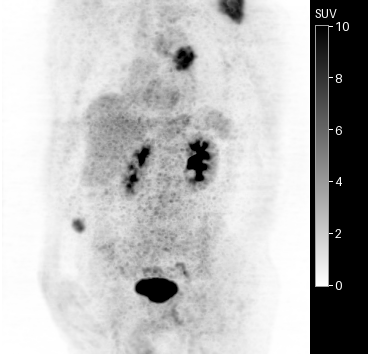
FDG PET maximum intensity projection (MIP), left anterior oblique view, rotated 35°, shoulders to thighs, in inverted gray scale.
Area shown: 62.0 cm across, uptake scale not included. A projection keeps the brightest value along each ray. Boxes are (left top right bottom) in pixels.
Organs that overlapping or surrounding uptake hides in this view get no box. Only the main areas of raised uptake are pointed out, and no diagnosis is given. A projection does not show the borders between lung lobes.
[{"structure": "liver", "location": "(75 94 162 191)", "uptake": "projected value about SUV 3.3"}, {"structure": "spleen", "location": "(180 103 230 140)", "uptake": "projected value about SUV 2.6"}, {"structure": "left kidney", "location": "(174 126 220 195)", "uptake": "peak above SUV 10, the top of the scale"}, {"structure": "right kidney", "location": "(114 134 158 201)", "uptake": "peak above SUV 10, the top of the scale"}, {"structure": "urinary bladder", "location": "(132 272 181 306)", "uptake": "peak above SUV 10, the top of the scale"}]
Increased uptake in the left lung field, in or next to the left upper lobe covers (162 45 198 72) (peak above SUV 10, the top of the scale). An area of increased uptake lies over the left humerus, covering (215 0 246 24); peak SUV 9.4 in this picture. There is a focus of increased uptake over the pancreas (peak SUV 5.8 in this picture), at (133 161 137 164). There is a focus of increased uptake in the chest, left of the midline (peak SUV 5.6 in this picture), at (155 34 169 55). A focus of increased uptake lies over the liver, at (132 137 142 140); peak SUV 4.9 in this picture.
Further areas of uptake project over the abdomen or pelvis at (168 304 183 326), (72 218 85 233), (140 265 164 274), (174 262 189 278) and (178 291 179 294); brightest of these: peak SUV 7.4 in this picture.